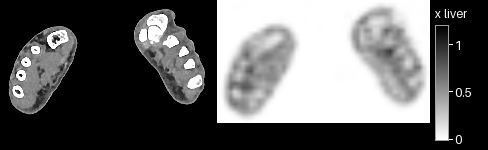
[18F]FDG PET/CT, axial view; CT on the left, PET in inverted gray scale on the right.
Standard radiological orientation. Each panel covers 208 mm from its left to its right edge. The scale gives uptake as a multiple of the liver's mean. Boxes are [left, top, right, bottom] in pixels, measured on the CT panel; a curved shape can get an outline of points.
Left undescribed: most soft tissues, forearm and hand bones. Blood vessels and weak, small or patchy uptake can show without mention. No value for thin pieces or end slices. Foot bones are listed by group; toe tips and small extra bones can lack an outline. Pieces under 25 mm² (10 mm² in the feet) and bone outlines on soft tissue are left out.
Ankle or foot level.
Left metatarsal bones, [140, 23, 179, 48] and [189, 75, 202, 88] and [185, 58, 194, 69] and [178, 46, 188, 57], mean uptake 0.3 times the liver's. The right metatarsal bones are at [13, 56, 30, 98] and [46, 30, 68, 48] and [31, 46, 39, 54], mean uptake 0.2 times the liver's. Left toe bones: [148, 13, 168, 26].
Focal uptake in the left ankle or foot, next to the left metatarsal bones, at [168, 49, 174, 54]: peak uptake 0.9 times the liver's mean. A blood vessel, other physiologic uptake, inflammation or a lesion can look like this.